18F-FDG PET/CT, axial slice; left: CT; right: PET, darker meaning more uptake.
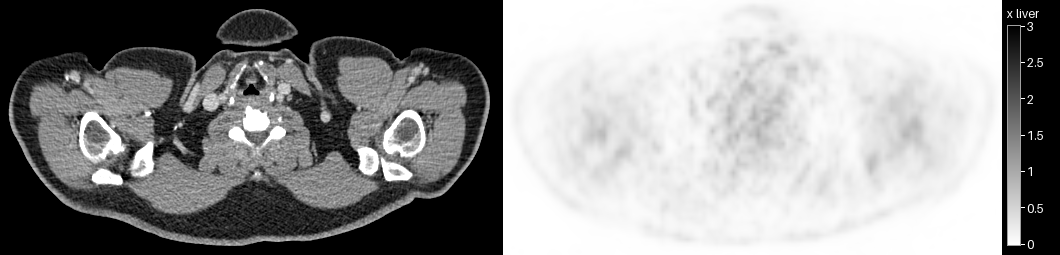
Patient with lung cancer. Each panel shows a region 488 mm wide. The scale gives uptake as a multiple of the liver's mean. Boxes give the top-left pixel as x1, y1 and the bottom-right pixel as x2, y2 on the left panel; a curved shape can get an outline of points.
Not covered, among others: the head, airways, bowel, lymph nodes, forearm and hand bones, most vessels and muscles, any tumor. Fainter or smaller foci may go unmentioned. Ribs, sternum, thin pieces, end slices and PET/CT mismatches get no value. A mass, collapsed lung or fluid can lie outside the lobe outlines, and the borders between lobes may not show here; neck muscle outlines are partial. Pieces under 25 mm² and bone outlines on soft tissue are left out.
Level of the middle cervical spine.
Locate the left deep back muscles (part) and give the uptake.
At x1=267 y1=142 x2=292 y2=170; mean uptake 0.3 times the liver's.
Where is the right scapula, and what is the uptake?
At x1=93 y1=161 x2=121 y2=184 and x1=115 y1=145 x2=123 y2=155; mean uptake 0.3 times the liver's.
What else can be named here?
Cervical vertebrae (parts of two levels): x1=244 y1=110 x2=268 y2=130 and x1=272 y1=127 x2=281 y2=132 and x1=230 y1=128 x2=243 y2=135 and x1=265 y1=130 x2=284 y2=142 and x1=230 y1=134 x2=249 y2=143; mean uptake 0.7 times the liver's
Right humerus: x1=79 y1=112 x2=121 y2=165; mean uptake 0.5 times the liver's
Right deep back muscles (part): x1=227 y1=153 x2=246 y2=170; mean uptake 0.5 times the liver's
Right clavicle: x1=131 y1=142 x2=153 y2=174; mean uptake 0.2 times the liver's
Left clavicle: x1=357 y1=148 x2=378 y2=173; mean uptake 0.6 times the liver's
Left humerus: x1=383 y1=110 x2=424 y2=158; mean uptake 0.6 times the liver's
Left scapula: x1=381 y1=144 x2=409 y2=179; mean uptake 0.2 times the liver's